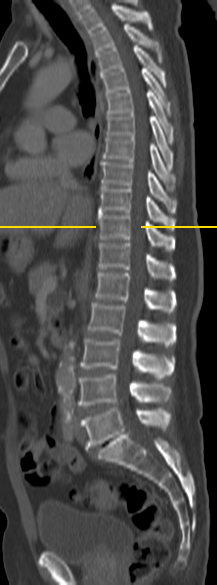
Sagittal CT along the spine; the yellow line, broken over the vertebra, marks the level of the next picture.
The slice is at T11.
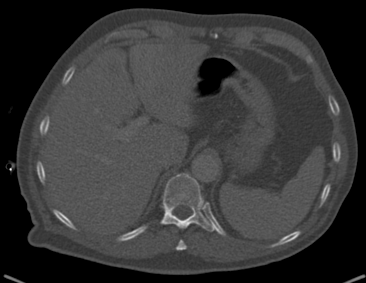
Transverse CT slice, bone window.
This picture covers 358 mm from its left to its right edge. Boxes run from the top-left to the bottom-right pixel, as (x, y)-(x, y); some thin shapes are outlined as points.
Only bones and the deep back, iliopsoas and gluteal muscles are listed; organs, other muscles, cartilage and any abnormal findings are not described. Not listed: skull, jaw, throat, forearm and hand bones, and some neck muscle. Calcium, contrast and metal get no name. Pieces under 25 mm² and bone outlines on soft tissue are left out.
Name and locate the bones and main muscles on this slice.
| Structure | Location |
|---|---|
| part of T10 | (177, 240)-(185, 250) |
| T11 vertebra | (162, 174)-(213, 231) |
| left 7th rib | (328, 95)-(338, 114) |
| left 8th rib | (334, 141)-(339, 160) |
| left 9th rib | (320, 183)-(330, 205) |
| left 10th rib | (272, 231)-(299, 245) |
| left 11th rib | (203, 203)-(225, 234) |
| right 7th rib | (63, 66)-(74, 83) |
| right 8th rib | (40, 115)-(48, 133) |
| right 9th rib | (37, 161)-(44, 182) |
| right 10th rib | (52, 209)-(74, 228) |
| right 11th rib | (117, 226)-(146, 240) |
| left deep back muscles | (186, 229)-(245, 259) |
| right deep back muscles | (120, 228)-(176, 254) |